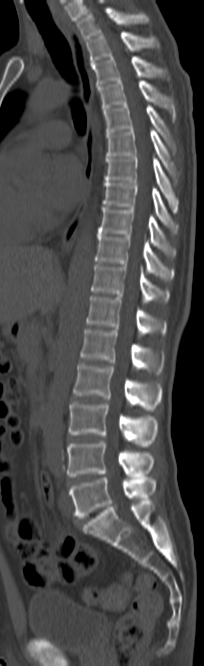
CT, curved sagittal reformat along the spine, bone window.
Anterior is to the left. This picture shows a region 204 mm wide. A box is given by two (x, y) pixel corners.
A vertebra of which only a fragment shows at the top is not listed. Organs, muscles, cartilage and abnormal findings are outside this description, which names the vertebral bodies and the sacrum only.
[{"structure": "C7", "location": "(66, 0)-(86, 18) (only partly shown)"}, {"structure": "T1", "location": "(78, 17)-(99, 37)"}, {"structure": "T2", "location": "(87, 38)-(110, 59)"}, {"structure": "T3", "location": "(93, 60)-(119, 82)"}, {"structure": "T4", "location": "(101, 84)-(125, 107)"}, {"structure": "T5", "location": "(104, 108)-(131, 131)"}, {"structure": "T6", "location": "(107, 132)-(136, 155)"}, {"structure": "T7", "location": "(107, 159)-(137, 181)"}, {"structure": "T8", "location": "(104, 183)-(136, 206)"}, {"structure": "T9", "location": "(101, 210)-(133, 233)"}, {"structure": "T10", "location": "(98, 237)-(130, 262)"}, {"structure": "T11", "location": "(93, 267)-(125, 293)"}, {"structure": "T12", "location": "(87, 297)-(120, 325)"}, {"structure": "L1", "location": "(81, 330)-(116, 359)"}, {"structure": "L2", "location": "(74, 366)-(110, 395)"}, {"structure": "L3", "location": "(69, 402)-(106, 434)"}, {"structure": "L4", "location": "(67, 444)-(104, 475)"}, {"structure": "L5", "location": "(71, 480)-(108, 515)"}, {"structure": "sacrum and coccyx", "location": "(82, 504)-(181, 656)"}]